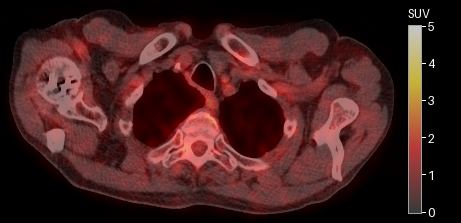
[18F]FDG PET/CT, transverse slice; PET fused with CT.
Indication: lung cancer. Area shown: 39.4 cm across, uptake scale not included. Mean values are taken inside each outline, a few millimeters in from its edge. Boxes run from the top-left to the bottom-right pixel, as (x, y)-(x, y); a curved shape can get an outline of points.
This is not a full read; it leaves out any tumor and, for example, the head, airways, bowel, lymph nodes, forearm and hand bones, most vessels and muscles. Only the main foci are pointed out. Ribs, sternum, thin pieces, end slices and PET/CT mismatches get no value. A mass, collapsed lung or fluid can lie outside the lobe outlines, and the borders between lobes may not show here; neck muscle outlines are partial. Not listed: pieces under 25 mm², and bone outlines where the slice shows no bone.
The slice passes through the thoracic inlet.
[{"structure": "left upper lobe", "location": "(220, 82)-(282, 156)", "uptake": "SUVmean about 0.6"}, {"structure": "right upper lobe", "location": "(134, 71)-(202, 144)", "uptake": "SUVmean about 0.6"}, {"structure": "left thyroid lobe", "location": "(210, 56)-(224, 72)"}, {"structure": "left deep back muscles", "location": "(201, 163)-(233, 186)", "uptake": "SUVmean about 0.8"}, {"structure": "right deep back muscles", "location": "(160, 160)-(193, 184)", "uptake": "SUVmean about 0.9"}, {"structure": "left clavicle", "location": "(220, 33)-(257, 65)", "uptake": "SUVmean about 1.1"}, {"structure": "right clavicle", "location": "(140, 32)-(176, 63)", "uptake": "SUVmean about 0.7"}, {"structure": "right humerus", "location": "(37, 57)-(80, 104)", "uptake": "SUVmean about 0.7"}, {"structure": "left scapula", "location": "(315, 98)-(358, 180)", "uptake": "SUVmean about 1.1"}, {"structure": "right scapula", "location": "(54, 88)-(106, 129) and (46, 129)-(65, 152)", "uptake": "SUVmean about 0.8"}, {"structure": "vertebrae (parts of two levels)", "location": "(181, 113)-(219, 136) and outline (185, 137) (197, 137) (190, 145) (195, 157) (204, 156) (208, 150) (208, 143) (203, 139) (213, 140) (214, 149) (231, 160) (233, 169) (226, 169) (214, 159) (206, 159) (197, 167) (190, 159) (181, 158) (165, 166) (163, 160) (183, 147)", "uptake": "SUVmean about 1.6"}, {"structure": "right ribs", "location": "(126, 86)-(142, 104) and (120, 120)-(131, 135) and outline (179, 130) (182, 136) (178, 144) (172, 147) (161, 160) (151, 161) (148, 158) (149, 154) (171, 140)"}, {"structure": "left ribs", "location": "(258, 80)-(276, 98) and (283, 120)-(294, 136) and outline (218, 135) (221, 135) (223, 141) (237, 155) (257, 159) (267, 166) (262, 169) (246, 169) (236, 164) (217, 146)"}]